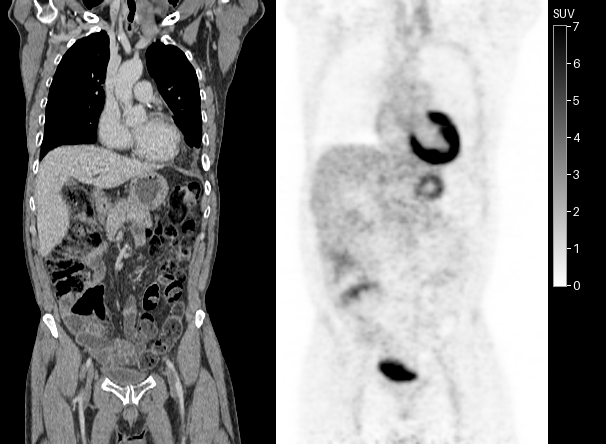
[18F]FDG PET/CT, coronal view; CT on the left, PET in inverted gray scale on the right.
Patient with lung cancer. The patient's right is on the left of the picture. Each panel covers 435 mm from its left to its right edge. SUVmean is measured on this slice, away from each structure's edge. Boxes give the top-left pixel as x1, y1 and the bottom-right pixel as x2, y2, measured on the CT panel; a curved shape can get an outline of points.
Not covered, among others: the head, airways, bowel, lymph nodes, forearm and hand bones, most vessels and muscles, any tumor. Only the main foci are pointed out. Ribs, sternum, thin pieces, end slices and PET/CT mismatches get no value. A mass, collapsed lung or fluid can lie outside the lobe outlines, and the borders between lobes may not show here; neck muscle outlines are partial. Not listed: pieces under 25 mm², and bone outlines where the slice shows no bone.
The plane lies in the middle of the trunk.
The urinary bladder is at x1=101 y1=367 x2=145 y2=385, peak over SUV 7, where the scale ends. Gallbladder: x1=65 y1=178 x2=74 y2=184. Liver outline 66,144 68,146 86,144 87,146 105,148 130,159 137,159 143,163 152,163 157,165 158,168 149,169 128,177 116,186 103,186 102,188 97,188 91,183 79,181 75,177 66,179 60,187 60,194 68,210 68,228 60,243 54,244 51,250 45,256 42,256 40,254 37,229 37,174 40,161 47,152 57,146 65,146: SUVmean about 2.0. The right lower lobe is at outline 48,135 69,135 77,139 95,140 80,141 79,143 59,143 55,147 48,149 40,158 42,139, SUVmean about 0.4, well below the liver. The right middle lobe is at x1=45 y1=99 x2=103 y2=138, SUVmean about 0.3, well below the liver. Left upper lobe, x1=146 y1=41 x2=201 y2=145, SUVmean about 0.5, well below the liver. Right upper lobe, x1=47 y1=30 x2=108 y2=106, SUVmean about 0.3, well below the liver. Pancreas, x1=106 y1=199 x2=152 y2=235, SUVmean about 1.9, similar to the liver. The stomach is at x1=129 y1=170 x2=168 y2=209, SUVmean about 3.1, above the liver. Left thyroid lobe at x1=134 y1=13 x2=140 y2=23. Right thyroid lobe: x1=123 y1=4 x2=127 y2=20. Myocardium, outline 153,114 164,114 179,131 178,151 168,160 152,160 134,151 134,139 137,139 138,145 148,154 165,155 171,151 173,145 172,133 165,125 152,119, over SUV 7, where the scale ends. Left atrium: x1=134 y1=126 x2=143 y2=136. Right atrium, x1=98 y1=107 x2=130 y2=147, SUVmean about 1.6, below the liver. Left ventricle x1=136 y1=120 x2=172 y2=154: SUVmean about 3.6, above the liver. The aorta is at x1=115 y1=60 x2=144 y2=123, SUVmean about 1.6, below the liver. Left external iliac or femoral artery at outline 166,360 170,360 174,372 176,373 176,376 180,382 182,392 177,391 173,371 171,370 170,366 167,366. Right external iliac or femoral artery at x1=86 y1=358 x2=91 y2=366. Left femoral vein x1=164 y1=365 x2=175 y2=391: SUVmean about 0.9, below the liver. Right external iliac or femoral vein at x1=84 y1=363 x2=93 y2=394. Portal and splenic vein at x1=94 y1=169 x2=100 y2=173. Pulmonary artery x1=133 y1=81 x2=152 y2=102: SUVmean about 1.6, below the liver. Right gluteus minimus at x1=45 y1=328 x2=50 y2=351. Left iliopsoas, x1=177 y1=318 x2=199 y2=385, SUVmean about 0.5. The right iliopsoas is at x1=59 y1=332 x2=81 y2=396, SUVmean about 0.7. The left pubic bone is at x1=131 y1=375 x2=154 y2=404, SUVmean about 1.3. Left ilium x1=195 y1=309 x2=203 y2=327: SUVmean about 1.2. Right pubic bone x1=101 y1=378 x2=128 y2=404: SUVmean about 1.3. Right ilium x1=42 y1=313 x2=56 y2=336: SUVmean about 1.1. Left clavicle x1=163 y1=13 x2=178 y2=25: SUVmean about 0.4. The right clavicle is at x1=84 y1=13 x2=97 y2=23, SUVmean about 0.5. The left humerus is at x1=222 y1=0 x2=228 y2=3. Right humerus, x1=34 y1=0 x2=56 y2=23, SUVmean about 0.4. Right ribs at x1=86 y1=28 x2=99 y2=35 and x1=67 y1=39 x2=74 y2=46 and x1=54 y1=56 x2=60 y2=63 and x1=46 y1=79 x2=51 y2=85 and x1=40 y1=97 x2=46 y2=106 and x1=39 y1=116 x2=44 y2=123 and x1=36 y1=133 x2=41 y2=143 and x1=33 y1=159 x2=37 y2=171 and x1=29 y1=197 x2=33 y2=209. Left ribs: x1=161 y1=36 x2=174 y2=44 and x1=185 y1=51 x2=191 y2=59 and x1=196 y1=69 x2=201 y2=78 and x1=200 y1=90 x2=204 y2=98 and x1=202 y1=111 x2=205 y2=121 and x1=202 y1=133 x2=207 y2=143 and x1=202 y1=154 x2=209 y2=168 and x1=205 y1=180 x2=209 y2=192 and x1=204 y1=206 x2=209 y2=216.
Focal uptake in the lower neck, left of the midline, at x1=141 y1=9 x2=145 y2=12: peak SUV 2.9 in this picture. A focus of increased uptake lies in the lower neck or upper chest, left of the midline, at x1=145 y1=15 x2=148 y2=20; peak SUV 2.6 in this picture.
There is also increased uptake at x1=73 y1=285 x2=91 y2=297 (peak SUV 5.1 in this picture), outside the named organs.